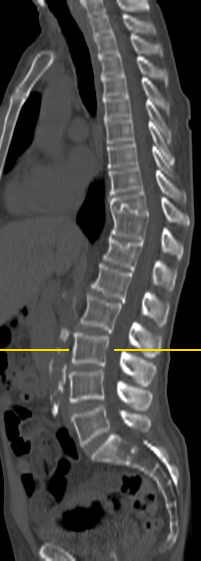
Sagittal CT along the spine; the yellow line, broken over the vertebra, marks the level of the next picture.
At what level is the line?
The line crosses the L3 vertebral body.
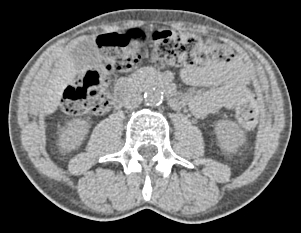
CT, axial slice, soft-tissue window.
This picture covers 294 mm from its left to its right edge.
Body composition at L3:
Subcutaneous fat: 60 cm²
Visceral fat: 46 cm²
Skeletal muscle: 130 cm², mean density 42 HU